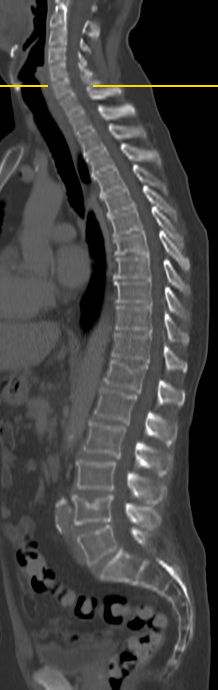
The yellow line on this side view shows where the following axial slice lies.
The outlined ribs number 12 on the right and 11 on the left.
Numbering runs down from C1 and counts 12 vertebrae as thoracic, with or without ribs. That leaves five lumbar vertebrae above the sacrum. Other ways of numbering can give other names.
Level: C6.
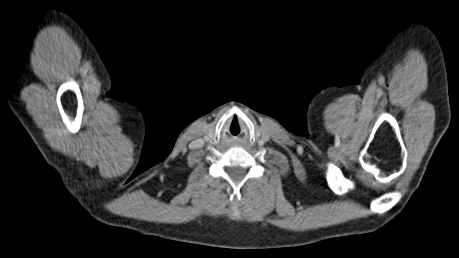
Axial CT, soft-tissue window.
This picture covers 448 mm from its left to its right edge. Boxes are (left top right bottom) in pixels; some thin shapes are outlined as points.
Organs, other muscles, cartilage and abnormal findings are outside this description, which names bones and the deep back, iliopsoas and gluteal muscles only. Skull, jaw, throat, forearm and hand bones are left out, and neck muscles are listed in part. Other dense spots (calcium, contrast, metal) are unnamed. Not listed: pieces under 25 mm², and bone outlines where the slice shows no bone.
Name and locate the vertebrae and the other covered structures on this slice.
C6 vertebra: outline 211,148 215,149 220,154 226,153 231,148 241,148 253,157 259,151 264,149 264,153 262,154 264,161 262,162 258,156 254,156 253,161 255,162 253,164 223,164 221,166 222,170 233,182 241,182 248,173 261,174 250,176 242,182 238,189 239,198 237,198 236,195 234,195 232,199 230,198 231,194 234,192 234,188 224,176 211,175 210,168 213,163 207,157 215,159 216,162 219,162 222,159 222,156 216,155. The part of C7 is at (250 166 264 173). Left clavicle: (326 165 353 194). The left humerus is at (360 113 406 182). Right humerus: (57 79 82 133). The left scapula is at (371 192 399 213). Left deep back muscles (part) at (243 188 267 215). Right deep back muscles (part) at (202 188 222 207).